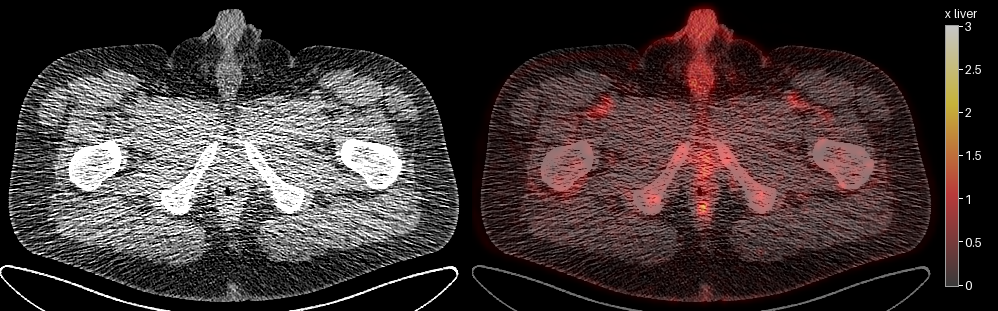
18F-FDG PET/CT, transverse slice; left: CT; right: fused PET/CT.
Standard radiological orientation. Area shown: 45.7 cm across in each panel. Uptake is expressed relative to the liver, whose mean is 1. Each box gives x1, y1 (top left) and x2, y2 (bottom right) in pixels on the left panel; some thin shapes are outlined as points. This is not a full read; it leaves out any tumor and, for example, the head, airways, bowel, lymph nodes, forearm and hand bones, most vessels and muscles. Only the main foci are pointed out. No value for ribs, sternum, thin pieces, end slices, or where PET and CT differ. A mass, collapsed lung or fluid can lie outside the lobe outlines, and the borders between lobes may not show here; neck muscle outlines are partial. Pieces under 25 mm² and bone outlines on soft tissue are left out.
Pelvis.
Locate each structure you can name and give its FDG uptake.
Outlined structures:
- Left gluteus maximus: x1=262 y1=188 x2=416 y2=260; about 0.2 x liver
- Right gluteus maximus: x1=57 y1=195 x2=204 y2=261; about 0.2 x liver
- Left iliopsoas muscle: x1=334 y1=116 x2=354 y2=135; about 0.3 x liver
- Right iliopsoas muscle: x1=109 y1=122 x2=122 y2=138
- Left ischiopubic ramus and ischium: outline 240,139 256,147 278,178 304,190 299,209 285,212 275,206 271,191 255,174; about 0.7 x liver
- Right ischiopubic ramus and ischium: outline 212,142 217,142 216,154 193,188 187,212 172,214 162,203 162,191 181,182; about 0.6 x liver
- Left femur: x1=340 y1=139 x2=401 y2=188; about 0.4 x liver
- Right femur: x1=68 y1=141 x2=122 y2=190; about 0.4 x liver